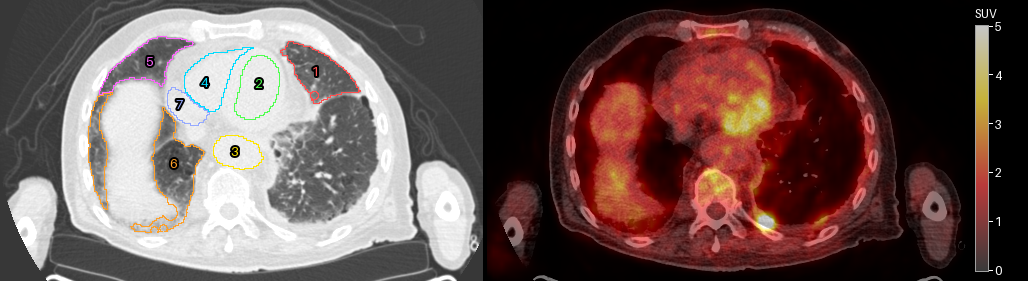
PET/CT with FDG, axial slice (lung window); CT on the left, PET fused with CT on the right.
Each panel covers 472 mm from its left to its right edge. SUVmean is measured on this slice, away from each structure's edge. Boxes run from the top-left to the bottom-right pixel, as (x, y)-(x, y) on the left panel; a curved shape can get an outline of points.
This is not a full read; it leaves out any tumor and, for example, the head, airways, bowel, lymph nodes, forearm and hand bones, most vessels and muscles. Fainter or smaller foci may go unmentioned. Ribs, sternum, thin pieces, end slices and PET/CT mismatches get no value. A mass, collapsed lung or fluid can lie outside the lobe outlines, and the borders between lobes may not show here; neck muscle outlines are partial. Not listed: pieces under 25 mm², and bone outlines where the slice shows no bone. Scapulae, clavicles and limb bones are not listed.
Level of the lung bases and upper abdomen.
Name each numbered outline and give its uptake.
1: left upper lobe, SUVmean 0.7
2: left ventricle, SUVmean 2.3
3: aorta, SUVmean 1.8
4: right ventricle, SUVmean 1.7
5: right middle lobe, SUVmean 0.5
6: right lower lobe, SUVmean 0.6
7: right atrium, SUVmean 1.6
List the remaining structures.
Liver: (102, 81)-(158, 216); SUVmean 2.2
Left lower lobe: (268, 93)-(376, 231); SUVmean 0.7
Myocardium: outline (254, 47) (270, 50) (283, 63) (287, 73) (287, 99) (284, 111) (275, 123) (264, 128) (247, 129) (225, 119) (220, 106) (234, 64); SUVmean 2.6
Inferior vena cava: (185, 123)-(204, 140)
Left deep back muscles: (234, 230)-(286, 252); SUVmean 1.2
Right deep back muscles: (173, 230)-(223, 254); SUVmean 0.8
Sternum: (205, 22)-(253, 38)
Vertebrae (parts of two levels): (202, 170)-(258, 237) and (225, 238)-(232, 251); SUVmean 2.4
Right ribs: (93, 69)-(106, 89) and (82, 100)-(90, 119) and (79, 135)-(87, 155) and (83, 170)-(92, 188) and (93, 206)-(110, 226) and (137, 238)-(164, 246)
Left ribs: (310, 31)-(332, 51) and (365, 81)-(376, 100) and (377, 113)-(386, 132) and (382, 149)-(390, 169) and (367, 187)-(378, 208) and (250, 203)-(260, 217) and (267, 223)-(295, 240) and (319, 226)-(350, 245)
Focal uptake in the chest, left of the midline, next to a left rib and the left lower lobe, at (271, 214)-(288, 229): peak above SUV 5, the top of the scale.